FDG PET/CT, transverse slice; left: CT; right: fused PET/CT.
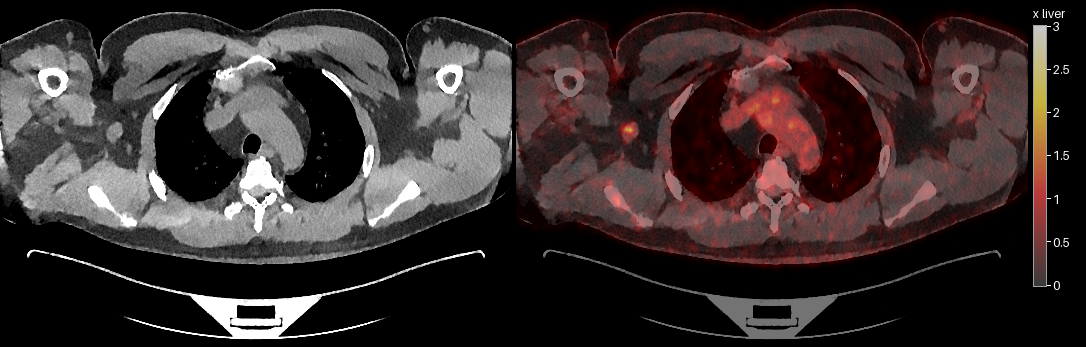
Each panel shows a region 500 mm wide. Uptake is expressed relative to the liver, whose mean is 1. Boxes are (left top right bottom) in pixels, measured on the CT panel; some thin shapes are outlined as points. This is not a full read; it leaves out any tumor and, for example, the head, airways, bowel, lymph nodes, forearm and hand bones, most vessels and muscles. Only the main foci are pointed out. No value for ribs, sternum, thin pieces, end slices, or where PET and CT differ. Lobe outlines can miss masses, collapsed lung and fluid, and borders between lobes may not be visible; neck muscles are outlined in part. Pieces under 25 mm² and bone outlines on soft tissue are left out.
Chest.
[{"structure": "upper lobe of the left lung", "location": "(284 69 366 200)", "uptake": "about 0.3 x liver"}, {"structure": "upper lobe of the right lung", "location": "(155 75 243 202)", "uptake": "about 0.2 x liver"}, {"structure": "aorta", "location": "(239 92 304 171)", "uptake": "about 0.9 x liver"}, {"structure": "left paraspinal muscles", "location": "(264 207 299 232)", "uptake": "about 0.3 x liver"}, {"structure": "right paraspinal muscles", "location": "(217 207 253 235)", "uptake": "about 0.2 x liver"}, {"structure": "left humerus", "location": "(437 63 463 93)", "uptake": "about 0.3 x liver"}, {"structure": "right humerus", "location": "(38 66 66 96)", "uptake": "about 0.2 x liver"}, {"structure": "left scapula", "location": "outline 410,181 418,184 420,194 413,199 405,200 373,225 370,221 380,217 401,196", "uptake": "about 0.5 x liver"}, {"structure": "right scapula", "location": "outline 90,186 100,188 114,211 134,221 134,225 124,225 112,211 103,210 96,205 87,190", "uptake": "about 0.8 x liver"}, {"structure": "sternum", "location": "(237 52 271 70) and (227 75 233 79)"}, {"structure": "vertebrae (parts of two levels)", "location": "(239 160 277 188) and (242 191 257 205) and (262 192 275 203) and (224 201 243 217) and (279 203 294 214) and (255 212 261 231)", "uptake": "about 0.7 x liver"}, {"structure": "right ribs", "location": "(152 86 174 118) and (151 172 165 200)"}, {"structure": "left ribs", "location": "(323 70 350 95) and (363 146 373 175) and (276 183 282 194)"}]